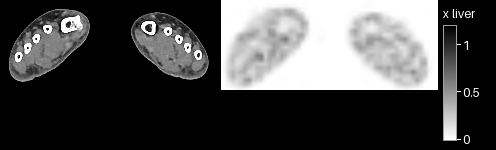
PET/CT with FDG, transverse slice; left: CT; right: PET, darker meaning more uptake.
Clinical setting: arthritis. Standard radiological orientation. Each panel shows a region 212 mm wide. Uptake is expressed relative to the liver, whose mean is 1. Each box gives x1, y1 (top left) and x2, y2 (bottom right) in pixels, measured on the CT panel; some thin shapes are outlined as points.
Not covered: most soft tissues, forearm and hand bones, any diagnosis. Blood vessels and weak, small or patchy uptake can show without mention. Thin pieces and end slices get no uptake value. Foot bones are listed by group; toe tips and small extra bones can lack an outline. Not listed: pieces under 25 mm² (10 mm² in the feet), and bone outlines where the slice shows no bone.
Ankle or foot level.
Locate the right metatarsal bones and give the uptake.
At x1=60 y1=15 x2=82 y2=33 and x1=14 y1=34 x2=39 y2=62 and x1=43 y1=25 x2=51 y2=33; mean uptake 0.2 times the liver's.
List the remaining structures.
Left metatarsal bones: x1=141 y1=22 x2=155 y2=34 and x1=175 y1=35 x2=191 y2=53 and x1=193 y1=51 x2=202 y2=60 and x1=164 y1=28 x2=172 y2=34